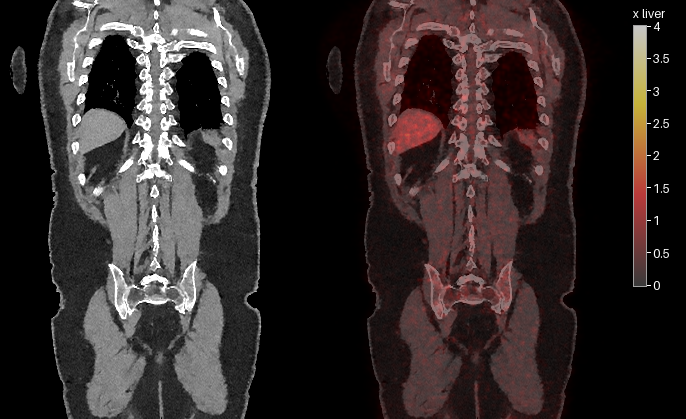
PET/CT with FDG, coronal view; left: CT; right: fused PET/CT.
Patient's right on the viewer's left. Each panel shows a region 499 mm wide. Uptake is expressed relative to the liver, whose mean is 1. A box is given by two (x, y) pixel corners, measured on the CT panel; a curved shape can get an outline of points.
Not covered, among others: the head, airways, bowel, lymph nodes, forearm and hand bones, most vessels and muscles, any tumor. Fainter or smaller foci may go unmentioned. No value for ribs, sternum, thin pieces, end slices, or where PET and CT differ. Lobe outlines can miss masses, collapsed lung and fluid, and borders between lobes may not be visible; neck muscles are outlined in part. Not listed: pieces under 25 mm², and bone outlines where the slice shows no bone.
The plane lies in the back part of the trunk.
The liver is at (79, 108)-(125, 152), mean uptake on this slice 1.0 times the whole liver's mean. Left lower lobe (175, 51)-(221, 133): mean uptake 0.3 times the liver's. The right lower lobe is at (85, 35)-(134, 125), mean uptake 0.3 times the liver's. Spleen at (203, 134)-(219, 144). Left deep back muscles (158, 166)-(199, 278) and (159, 4)-(180, 39): mean uptake 0.3 times the liver's. Right deep back muscles, (108, 169)-(151, 277) and (130, 4)-(153, 33), mean uptake 0.3 times the liver's. Left gluteus maximus (176, 284)-(221, 409): mean uptake 0.3 times the liver's. The right gluteus maximus is at (86, 288)-(139, 413), mean uptake 0.3 times the liver's. Left gluteus medius at (197, 270)-(204, 282). The right gluteus medius is at (107, 275)-(112, 290). Left ilium, (180, 261)-(195, 309), mean uptake 0.6 times the liver's. Right ilium, (108, 264)-(126, 318), mean uptake 0.5 times the liver's. Sacrum, (126, 273)-(184, 313), mean uptake 0.5 times the liver's. The left scapula is at outline (214, 10) (217, 10) (221, 24) (230, 34) (230, 40) (236, 50) (237, 57) (242, 58) (242, 73) (239, 73) (236, 68) (235, 51) (229, 43) (229, 35) (216, 23). The right scapula is at outline (76, 0) (79, 1) (80, 3) (93, 3) (89, 8) (88, 18) (85, 28) (80, 30) (76, 36) (76, 47) (75, 48) (74, 67) (73, 68) (74, 78) (71, 80) (67, 73) (67, 64) (70, 63) (73, 59) (73, 51) (75, 48) (75, 36) (77, 31) (84, 27) (88, 17) (88, 9) (86, 6) (80, 4) (76, 4) (75, 3). The vertebrae (parts of 17 levels) are at (154, 0)-(159, 4) and (154, 10)-(157, 17) and (154, 23)-(158, 32) and (133, 25)-(165, 42) and (171, 29)-(176, 34) and (157, 40)-(174, 52) and (138, 43)-(151, 50) and (160, 53)-(165, 65) and (145, 55)-(148, 69) and (159, 73)-(165, 84) and (145, 74)-(151, 85) and (145, 89)-(151, 99) and (160, 89)-(165, 99) and (145, 104)-(151, 112) and (160, 104)-(165, 112) and (142, 118)-(150, 129) and (161, 118)-(168, 129) and (157, 131)-(171, 155) and (138, 133)-(151, 157) and (138, 151)-(145, 163) and (166, 154)-(172, 163) and (142, 163)-(165, 177) and (135, 174)-(141, 182) and (166, 174)-(171, 179) and (149, 184)-(158, 197) and (152, 205)-(156, 219) and (152, 224)-(157, 239) and (152, 241)-(158, 254) and (151, 258)-(159, 269), mean uptake 0.4 times the liver's. Right ribs at (100, 23)-(132, 32) and (89, 38)-(100, 48) and (127, 39)-(138, 48) and (136, 54)-(144, 64) and (82, 56)-(92, 67) and (140, 69)-(144, 80) and (79, 75)-(86, 85) and (140, 85)-(144, 94) and (77, 94)-(84, 104) and (138, 99)-(144, 110) and (72, 114)-(79, 125) and (136, 115)-(142, 125) and (133, 133)-(139, 142) and (71, 143)-(78, 154) and (119, 159)-(131, 172) and (79, 174)-(84, 184) and (94, 188)-(101, 195). The left ribs are at (190, 30)-(205, 37) and (176, 40)-(215, 52) and (168, 55)-(181, 62) and (211, 60)-(221, 70) and (165, 68)-(172, 79) and (218, 78)-(226, 87) and (166, 83)-(171, 94) and (221, 96)-(228, 105) and (166, 99)-(173, 109) and (223, 114)-(231, 124) and (168, 115)-(175, 125) and (172, 135)-(184, 145) and (222, 139)-(231, 149) and (180, 160)-(193, 170) and (219, 166)-(226, 174).